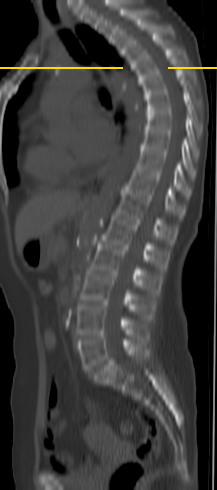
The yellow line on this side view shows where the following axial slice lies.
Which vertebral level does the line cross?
Level: T5.
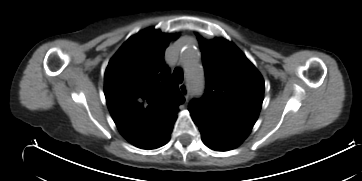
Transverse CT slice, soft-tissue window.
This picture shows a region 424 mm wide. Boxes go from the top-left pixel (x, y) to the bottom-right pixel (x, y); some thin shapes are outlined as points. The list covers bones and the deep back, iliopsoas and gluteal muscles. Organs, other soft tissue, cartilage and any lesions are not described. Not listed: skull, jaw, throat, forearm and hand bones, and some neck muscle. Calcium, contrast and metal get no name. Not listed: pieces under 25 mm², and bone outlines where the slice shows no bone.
[{"structure": "T5 vertebra", "location": "(174, 111) to (197, 135) and (175, 145) to (192, 159)"}, {"structure": "part of T6", "location": "(189, 141) to (206, 156)"}, {"structure": "left 2nd rib", "location": "(245, 52) to (256, 65)"}, {"structure": "left 3rd rib", "location": "(265, 81) to (268, 91)"}, {"structure": "left 4th rib", "location": "(262, 98) to (268, 108)"}, {"structure": "left 5th rib", "location": "(252, 120) to (260, 132)"}, {"structure": "left 6th rib", "location": "outline (198, 135) (200, 141) (214, 152) (228, 152) (235, 149) (238, 151) (226, 156) (209, 154) (198, 145) (196, 141)"}, {"structure": "right 2nd rib", "location": "(126, 21) to (143, 39)"}, {"structure": "right 3rd rib", "location": "(102, 62) to (106, 77)"}, {"structure": "right 4th rib", "location": "(100, 92) to (105, 105)"}, {"structure": "right 5th rib", "location": "(107, 117) to (115, 130)"}, {"structure": "right 6th rib", "location": "outline (173, 137) (174, 140) (172, 144) (162, 152) (144, 154) (131, 151) (125, 147) (127, 144) (143, 150) (157, 149) (165, 146)"}, {"structure": "sternum", "location": "(166, 16) to (212, 32)"}, {"structure": "left humerus", "location": "(296, 57) to (326, 88)"}, {"structure": "right humerus", "location": "(44, 47) to (70, 75)"}, {"structure": "left scapula", "location": "outline (295, 84) (305, 93) (299, 106) (295, 110) (287, 111) (277, 128) (252, 148) (255, 142) (277, 125)"}, {"structure": "right scapula", "location": "outline (79, 91) (83, 93) (91, 115) (109, 132) (109, 137) (90, 117) (85, 105) (73, 98) (72, 93)"}, {"structure": "left deep back muscles", "location": "(189, 153) to (203, 161)"}, {"structure": "right deep back muscles", "location": "(165, 150) to (180, 160)"}]